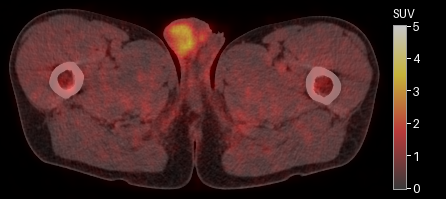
PET/CT with FDG, axial view; fused image.
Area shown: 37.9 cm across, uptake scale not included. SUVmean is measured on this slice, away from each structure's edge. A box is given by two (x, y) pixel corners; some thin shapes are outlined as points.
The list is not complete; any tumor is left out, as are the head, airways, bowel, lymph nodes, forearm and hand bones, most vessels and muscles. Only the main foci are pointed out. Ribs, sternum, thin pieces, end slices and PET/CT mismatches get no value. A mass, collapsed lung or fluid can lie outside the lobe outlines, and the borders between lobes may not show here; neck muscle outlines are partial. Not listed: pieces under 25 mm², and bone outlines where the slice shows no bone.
Upper thighs.
Left gluteus maximus, (230, 113)-(339, 171), SUVmean 0.6. Right gluteus maximus, (51, 110)-(162, 168), SUVmean 0.6. Left femur, (306, 66)-(340, 104), SUVmean 1.0. The right femur is at (49, 61)-(83, 98), SUVmean 1.1.